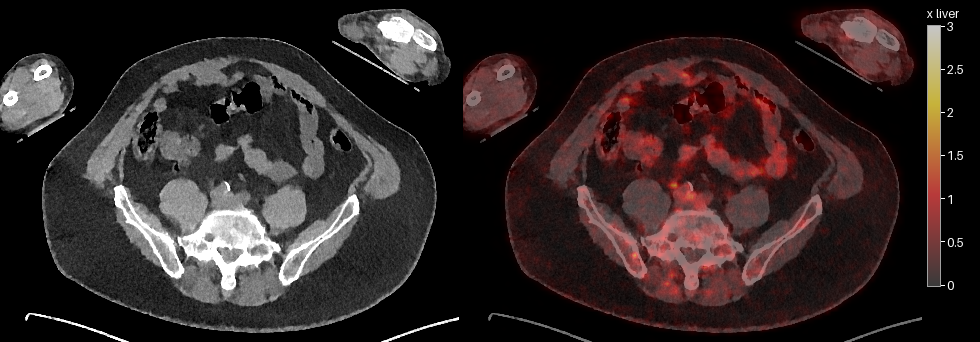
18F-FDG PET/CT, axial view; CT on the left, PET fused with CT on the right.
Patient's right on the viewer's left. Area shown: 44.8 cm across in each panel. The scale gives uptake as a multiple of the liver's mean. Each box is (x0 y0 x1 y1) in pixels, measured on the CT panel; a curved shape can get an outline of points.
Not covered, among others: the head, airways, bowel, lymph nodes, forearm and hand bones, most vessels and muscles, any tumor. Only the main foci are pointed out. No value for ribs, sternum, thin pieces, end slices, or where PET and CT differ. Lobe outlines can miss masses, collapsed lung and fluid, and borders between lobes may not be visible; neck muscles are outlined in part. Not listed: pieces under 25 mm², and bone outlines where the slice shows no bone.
Lower abdomen, at the iliac crests.
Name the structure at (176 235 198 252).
Sacrum.
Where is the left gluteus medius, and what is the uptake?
Outline 348,224 353,225 353,229 339,251 311,271 306,271 304,268 309,258; mean uptake 0.2 times the liver's.
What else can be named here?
Left deep back muscles: (237 268 279 304); mean uptake 0.4 times the liver's
Vertebra: (189 210 278 289); mean uptake 0.5 times the liver's
Left ilium: outline 353,193 358,197 360,211 312,250 294,282 282,286 279,270 288,253 326,232; mean uptake 0.4 times the liver's
Left common iliac artery: (238 191 250 201)
Left psoas: (263 187 303 229); mean uptake 0.2 times the liver's
Right psoas: (161 181 205 227); mean uptake 0.2 times the liver's
Right gluteus medius: outline 118,210 126,223 143,236 156,258 154,263 147,261 124,234 115,220 115,211; mean uptake 0.3 times the liver's
Right common iliac vein: (211 188 223 206)
Right ilium: outline 118,184 122,184 139,219 150,229 169,236 183,267 180,277 170,277 164,271 146,236 127,222 123,210 113,202 113,187; mean uptake 0.5 times the liver's
Left iliopsoas: outline 332,215 333,217 327,226 317,234 300,243 295,243 294,239 300,233 307,230 315,222 327,219
Right common iliac artery: (218 182 230 194)
Left common iliac vein: (224 195 242 206)
Right iliacus: (134 202 162 229)
Right deep back muscles: (183 262 220 300); mean uptake 0.6 times the liver's